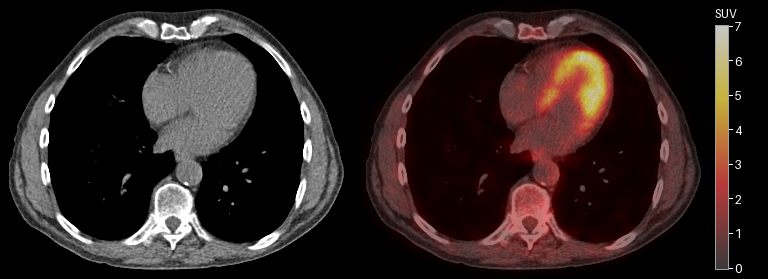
PET/CT with FDG, transverse slice; left: CT; right: fused PET/CT.
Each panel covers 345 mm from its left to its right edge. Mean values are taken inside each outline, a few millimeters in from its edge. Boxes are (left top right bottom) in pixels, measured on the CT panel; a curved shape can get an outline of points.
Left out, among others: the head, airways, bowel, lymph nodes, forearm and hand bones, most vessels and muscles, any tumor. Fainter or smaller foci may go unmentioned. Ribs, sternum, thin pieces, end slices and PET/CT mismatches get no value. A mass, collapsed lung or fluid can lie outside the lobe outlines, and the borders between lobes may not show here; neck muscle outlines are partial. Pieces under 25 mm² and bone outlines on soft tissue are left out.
Thoracic level.
[{"structure": "left lower lobe", "location": "(196 121 303 242)", "uptake": "SUVmean about 0.4"}, {"structure": "right lower lobe", "location": "(49 115 172 239)", "uptake": "SUVmean about 0.4"}, {"structure": "right middle lobe", "location": "(52 38 174 131)", "uptake": "SUVmean about 0.3"}, {"structure": "left upper lobe", "location": "outline 229,35 246,38 279,64 288,78 302,118 276,125 243,147 230,147 229,144 241,134 255,110 260,75 255,63 227,40", "uptake": "SUVmean about 0.3"}, {"structure": "myocardium", "location": "outline 229,52 246,55 259,75 259,90 251,113 242,127 232,134 227,133 227,129 243,108 250,87 249,72 242,63 237,60 227,63 211,93 193,103 192,107 193,97 213,66", "uptake": "SUVmean about 2.4"}, {"structure": "left atrium", "location": "(161 115 226 153)", "uptake": "SUVmean about 1.1"}, {"structure": "right atrium", "location": "(139 71 188 125)", "uptake": "SUVmean about 1.1"}, {"structure": "left ventricle", "location": "(192 61 249 130)", "uptake": "SUVmean about 3.7"}, {"structure": "right ventricle", "location": "(167 48 228 102)", "uptake": "SUVmean about 2.1"}, {"structure": "aorta", "location": "(176 160 202 185)", "uptake": "SUVmean about 1.4"}, {"structure": "left deep back muscles", "location": "(178 238 228 259)", "uptake": "SUVmean about 1.1"}, {"structure": "right deep back muscles", "location": "(127 240 168 259)", "uptake": "SUVmean about 1.0"}, {"structure": "sternum", "location": "(160 24 190 39)"}, {"structure": "vertebrae (parts of two levels)", "location": "(151 183 192 235) and (164 231 189 248)", "uptake": "SUVmean about 1.8"}, {"structure": "right ribs", "location": "(67 51 86 74) and (46 95 54 113) and (41 129 48 147) and (42 164 49 184) and (58 215 92 244) and outline 151,215 154,217 154,223 147,235 135,244 124,243 148,222"}, {"structure": "left ribs", "location": "(266 46 291 76) and (301 103 309 123) and (303 141 311 162) and (295 180 305 208) and (190 214 210 239) and (249 234 277 248)"}]